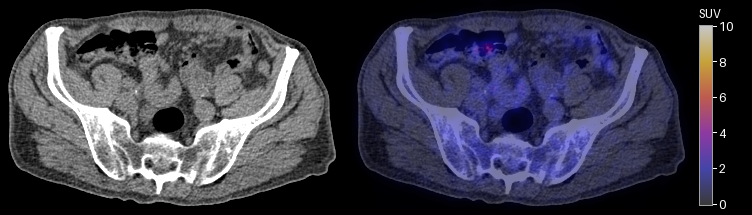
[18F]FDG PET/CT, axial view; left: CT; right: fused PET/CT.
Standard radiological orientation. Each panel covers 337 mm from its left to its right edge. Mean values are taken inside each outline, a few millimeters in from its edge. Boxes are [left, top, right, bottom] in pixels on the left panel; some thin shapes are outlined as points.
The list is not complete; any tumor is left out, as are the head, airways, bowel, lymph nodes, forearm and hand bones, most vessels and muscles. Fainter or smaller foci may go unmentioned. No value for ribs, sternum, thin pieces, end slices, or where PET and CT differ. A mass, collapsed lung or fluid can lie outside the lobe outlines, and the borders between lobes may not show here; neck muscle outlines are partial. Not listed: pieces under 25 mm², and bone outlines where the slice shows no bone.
Pelvic level.
[{"structure": "left iliac artery", "location": "[189, 82, 210, 95]"}, {"structure": "right iliac artery", "location": "[121, 78, 134, 89]"}, {"structure": "left iliac vein", "location": "[197, 101, 214, 118]", "uptake": "mean SUV 1.3"}, {"structure": "right iliac vein", "location": "[117, 92, 133, 108]", "uptake": "mean SUV 1.2"}, {"structure": "left paraspinal muscles", "location": "[166, 183, 188, 197]"}, {"structure": "right paraspinal muscles", "location": "[128, 176, 153, 194]", "uptake": "mean SUV 0.8"}, {"structure": "left gluteus maximus", "location": "outline 286,146 302,149 301,158 290,168 234,191 206,194 241,167 256,163", "uptake": "mean SUV 0.6"}, {"structure": "right gluteus maximus", "location": "[34, 130, 104, 183]", "uptake": "mean SUV 0.5"}, {"structure": "left gluteus medius", "location": "outline 308,79 316,86 321,99 313,131 275,143 244,162 238,162 241,150 257,133 284,121 300,106", "uptake": "mean SUV 0.6"}, {"structure": "right gluteus medius", "location": "outline 21,73 27,75 48,106 68,116 80,127 85,138 83,145 71,142 54,129 38,125 24,114 15,94 15,79", "uptake": "mean SUV 0.6"}, {"structure": "left gluteus minimus", "location": "outline 295,62 301,62 307,73 296,105 281,120 260,128 260,124 283,105", "uptake": "mean SUV 0.7"}, {"structure": "right gluteus minimus", "location": "outline 43,44 45,78 54,95 70,110 68,112 46,100 35,81 34,58", "uptake": "mean SUV 0.7"}, {"structure": "left iliopsoas muscle", "location": "[212, 55, 284, 117]", "uptake": "mean SUV 0.8"}, {"structure": "right iliopsoas muscle", "location": "[60, 59, 120, 106]", "uptake": "mean SUV 0.7"}, {"structure": "left iliac bone", "location": "outline 289,47 296,49 297,55 287,79 282,105 249,131 230,167 204,183 206,165 215,149 221,122 248,116 270,99", "uptake": "mean SUV 1.5"}, {"structure": "right iliac bone", "location": "outline 50,27 62,28 57,39 57,59 64,87 85,105 107,111 105,120 117,158 118,178 108,175 94,160 80,117 57,97 49,85 46,31", "uptake": "mean SUV 1.4"}, {"structure": "sacrum", "location": "outline 109,113 128,124 128,133 135,144 164,135 183,147 190,147 201,129 219,124 220,131 211,154 199,161 192,181 187,182 179,175 172,181 164,181 158,191 153,178 139,171 128,173 128,157 112,142 106,120", "uptake": "mean SUV 1.6"}]